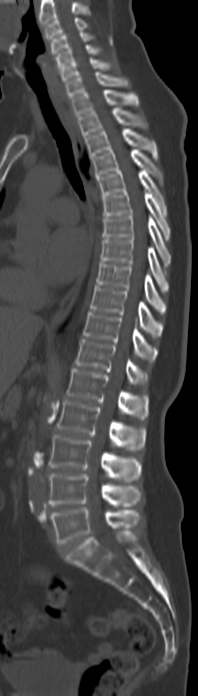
Sagittal CT following the curve of the spine, bone window.
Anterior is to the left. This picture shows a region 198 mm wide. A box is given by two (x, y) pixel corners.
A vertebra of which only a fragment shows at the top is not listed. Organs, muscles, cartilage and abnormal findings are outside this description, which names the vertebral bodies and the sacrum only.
[{"structure": "C2", "location": "(39, 0)-(57, 23) (only partly shown)"}, {"structure": "C3", "location": "(45, 23)-(60, 36)"}, {"structure": "C4", "location": "(51, 39)-(65, 51)"}, {"structure": "C5", "location": "(57, 51)-(71, 65)"}, {"structure": "C6", "location": "(60, 64)-(76, 77)"}, {"structure": "C7", "location": "(66, 80)-(83, 94)"}, {"structure": "T1", "location": "(72, 96)-(91, 113)"}, {"structure": "T2", "location": "(78, 114)-(99, 133)"}, {"structure": "T3", "location": "(87, 135)-(108, 154)"}, {"structure": "T4", "location": "(94, 153)-(116, 173)"}, {"structure": "T5", "location": "(99, 174)-(124, 194)"}, {"structure": "T6", "location": "(103, 195)-(130, 215)"}, {"structure": "T7", "location": "(103, 218)-(133, 236)"}, {"structure": "T8", "location": "(102, 242)-(132, 262)"}, {"structure": "T9", "location": "(98, 264)-(130, 287)"}, {"structure": "T10", "location": "(92, 290)-(125, 311)"}, {"structure": "T11", "location": "(84, 315)-(119, 338)"}, {"structure": "T12", "location": "(76, 342)-(113, 368)"}, {"structure": "L1", "location": "(67, 370)-(105, 398)"}, {"structure": "L2", "location": "(59, 402)-(97, 431)"}, {"structure": "L3", "location": "(50, 436)-(89, 467)"}, {"structure": "L4", "location": "(50, 474)-(86, 503)"}, {"structure": "L5", "location": "(53, 509)-(89, 541)"}, {"structure": "sacrum and coccyx", "location": "(64, 534)-(175, 671)"}]